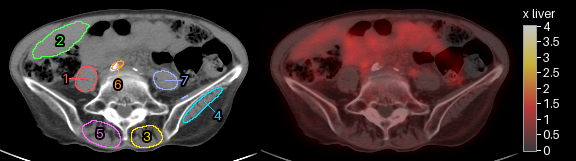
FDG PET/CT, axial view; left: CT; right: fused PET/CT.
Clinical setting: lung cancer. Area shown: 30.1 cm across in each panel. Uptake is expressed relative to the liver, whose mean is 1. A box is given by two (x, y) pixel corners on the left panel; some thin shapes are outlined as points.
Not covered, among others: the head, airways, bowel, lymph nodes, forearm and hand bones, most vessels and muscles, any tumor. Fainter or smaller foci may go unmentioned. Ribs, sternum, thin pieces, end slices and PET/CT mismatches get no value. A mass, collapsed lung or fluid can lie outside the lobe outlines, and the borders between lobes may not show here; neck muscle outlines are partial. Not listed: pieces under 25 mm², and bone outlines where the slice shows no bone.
Level of the iliac crests.
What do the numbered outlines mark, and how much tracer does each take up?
1: right psoas muscle, about 0.4 x liver
2: liver, mean uptake on this slice 0.9 times the whole liver's mean
3: left paraspinal muscles, about 0.3 x liver
4: left gluteus medius, about 0.3 x liver
5: right paraspinal muscles, about 0.3 x liver
6: right common iliac artery
7: left psoas muscle, about 0.3 x liver
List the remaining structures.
Left common iliac artery: (132, 65)-(141, 72)
Left iliac vein: (121, 67)-(129, 70)
Right iliac vein: (100, 70)-(109, 78)
Right gluteus medius: (39, 93)-(61, 116)
Left iliac bone: outline (238, 65) (241, 66) (239, 74) (193, 102) (182, 115) (177, 130) (167, 138) (163, 128) (172, 109); about 0.4 x liver
Right iliac bone: outline (24, 77) (40, 84) (74, 107) (81, 124) (76, 132) (68, 125) (63, 112) (46, 95) (32, 90); about 0.5 x liver
Sacrum: (159, 107)-(167, 113)
Vertebra: (85, 79)-(164, 138); about 0.6 x liver